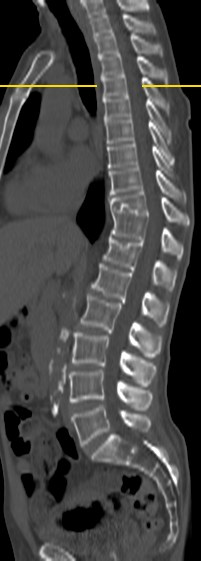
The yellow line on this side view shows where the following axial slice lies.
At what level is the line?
The slice is at T5.
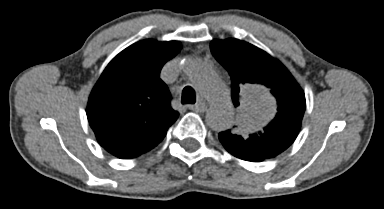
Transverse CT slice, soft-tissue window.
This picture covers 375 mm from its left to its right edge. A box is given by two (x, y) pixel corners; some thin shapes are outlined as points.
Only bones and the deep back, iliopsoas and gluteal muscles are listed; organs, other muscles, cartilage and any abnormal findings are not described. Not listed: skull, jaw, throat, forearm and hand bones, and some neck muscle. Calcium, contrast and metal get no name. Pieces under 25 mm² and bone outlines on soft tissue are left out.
T5 vertebra at (170, 113)-(224, 165). The left 2nd rib is at (239, 30)-(272, 54). Left 3rd rib: (305, 87)-(312, 112). The left 4th rib is at (291, 129)-(307, 154). Left 5th rib at outline (224, 151) (238, 160) (249, 161) (250, 163) (273, 163) (273, 166) (266, 171) (253, 171) (240, 165) (238, 160) (235, 162) (227, 160) (223, 154). The right 2nd rib is at (100, 29)-(147, 71). Right 3rd rib at (80, 109)-(87, 132). Right 4th rib: (88, 140)-(102, 157). Right 5th rib at (111, 160)-(135, 169) and (167, 133)-(171, 140). The sternum is at (167, 24)-(211, 42). Left scapula: outline (334, 121) (343, 121) (343, 128) (327, 138) (323, 149) (298, 175) (294, 185) (265, 187) (267, 183) (286, 180) (303, 168) (321, 148) (329, 126). Right scapula at outline (43, 118) (55, 121) (65, 148) (91, 174) (115, 181) (116, 185) (89, 184) (83, 167) (63, 148) (55, 132) (42, 127) (40, 121). Left deep back muscles: (194, 160)-(226, 180). The right deep back muscles are at (153, 158)-(184, 180).